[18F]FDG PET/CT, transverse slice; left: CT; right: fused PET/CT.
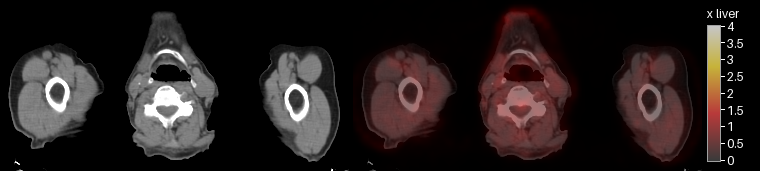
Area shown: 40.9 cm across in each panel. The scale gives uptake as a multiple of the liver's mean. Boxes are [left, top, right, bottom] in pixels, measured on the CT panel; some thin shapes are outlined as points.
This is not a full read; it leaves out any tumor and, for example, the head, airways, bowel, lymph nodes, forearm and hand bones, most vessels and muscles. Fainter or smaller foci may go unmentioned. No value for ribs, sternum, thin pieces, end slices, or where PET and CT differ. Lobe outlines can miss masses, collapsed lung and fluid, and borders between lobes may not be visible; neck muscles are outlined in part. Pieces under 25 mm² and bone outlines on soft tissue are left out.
Level of the middle cervical spine.
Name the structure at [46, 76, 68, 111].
Right humerus, mean uptake 0.4 times the liver's.
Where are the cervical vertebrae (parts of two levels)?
At [156, 86, 175, 97] and outline 175,93 180,95 181,102 192,102 189,104 191,112 188,115 177,116 170,126 165,127 157,116 145,114 145,105 152,105 155,95 159,99 168,100.
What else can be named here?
Left humerus: [285, 84, 307, 120]; mean uptake 0.2 times the liver's
Left deep back muscles (part): [179, 127, 186, 135]